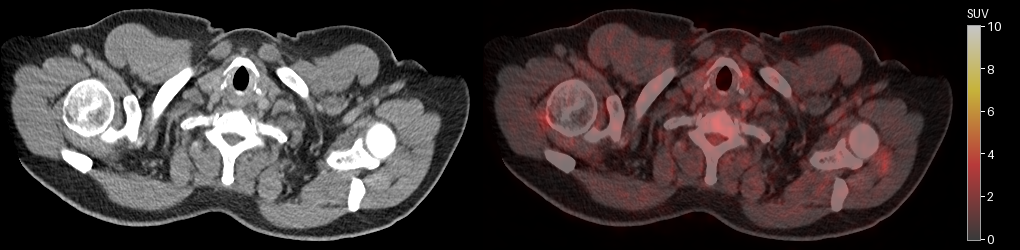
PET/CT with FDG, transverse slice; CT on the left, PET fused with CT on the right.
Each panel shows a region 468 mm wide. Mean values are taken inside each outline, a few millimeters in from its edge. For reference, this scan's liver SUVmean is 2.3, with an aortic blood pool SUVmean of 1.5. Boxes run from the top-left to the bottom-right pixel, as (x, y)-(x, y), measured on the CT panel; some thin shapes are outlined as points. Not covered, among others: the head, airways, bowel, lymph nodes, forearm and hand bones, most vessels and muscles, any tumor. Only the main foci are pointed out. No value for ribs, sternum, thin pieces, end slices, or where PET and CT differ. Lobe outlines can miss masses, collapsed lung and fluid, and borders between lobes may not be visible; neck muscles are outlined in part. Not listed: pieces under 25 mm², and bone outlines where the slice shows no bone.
Level of the thoracic inlet.
[{"structure": "left deep back muscles", "location": "(235, 152)-(262, 186)", "uptake": "SUVmean 1.1"}, {"structure": "right deep back muscles", "location": "(194, 146)-(221, 178)", "uptake": "SUVmean 1.0"}, {"structure": "left clavicle", "location": "(277, 67)-(307, 96)", "uptake": "SUVmean 1.2"}, {"structure": "right clavicle", "location": "outline (187, 68) (192, 69) (193, 74) (152, 121) (153, 104) (161, 88)", "uptake": "SUVmean 1.2"}, {"structure": "left humerus", "location": "(363, 123)-(395, 160)", "uptake": "SUVmean 1.1"}, {"structure": "right humerus", "location": "(63, 80)-(113, 137)", "uptake": "SUVmean 0.8"}, {"structure": "left scapula", "location": "outline (360, 138) (368, 152) (380, 162) (374, 168) (363, 167) (355, 172) (364, 187) (364, 194) (358, 207) (350, 210) (349, 177) (329, 164) (327, 158) (332, 151) (349, 150)", "uptake": "SUVmean 1.2"}, {"structure": "right scapula", "location": "(95, 96)-(140, 145) and (62, 149)-(91, 172)", "uptake": "SUVmean 0.9"}, {"structure": "vertebra", "location": "outline (229, 113) (245, 116) (253, 134) (263, 144) (243, 149) (233, 161) (233, 180) (224, 183) (221, 180) (223, 155) (220, 148) (209, 140) (206, 131) (213, 130) (218, 119)", "uptake": "SUVmean 1.8"}, {"structure": "right rib", "location": "(181, 117)-(211, 127)"}, {"structure": "left rib", "location": "(258, 125)-(287, 141)"}]